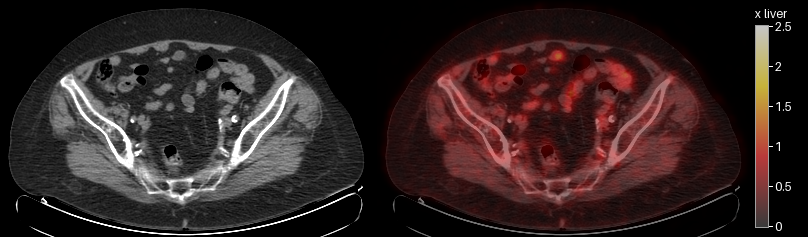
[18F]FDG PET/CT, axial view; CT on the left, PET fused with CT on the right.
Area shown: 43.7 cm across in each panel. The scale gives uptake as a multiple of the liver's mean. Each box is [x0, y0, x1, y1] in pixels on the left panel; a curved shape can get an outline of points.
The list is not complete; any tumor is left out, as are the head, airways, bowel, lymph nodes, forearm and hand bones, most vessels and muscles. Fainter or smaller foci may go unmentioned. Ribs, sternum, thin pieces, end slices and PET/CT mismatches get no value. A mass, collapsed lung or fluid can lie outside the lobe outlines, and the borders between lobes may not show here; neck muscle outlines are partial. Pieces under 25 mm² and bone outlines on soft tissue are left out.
Pelvic level.
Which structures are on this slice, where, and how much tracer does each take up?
| Structure | Location | Uptake |
|---|---|---|
| left iliac artery | [231, 115, 238, 122] | - |
| right iliac artery | [131, 116, 135, 122] | - |
| left iliac vein | [222, 117, 231, 127] | - |
| right iliac vein | [137, 116, 144, 124] | - |
| left gluteus maximus | outline 290,145 299,145 301,148 299,161 292,170 231,196 218,195 217,189 220,185 | about 0.4 x liver |
| right gluteus maximus | outline 75,141 87,144 112,167 137,182 145,191 146,199 134,199 78,173 67,158 67,146 | about 0.4 x liver |
| left gluteus medius | outline 306,91 315,99 316,120 313,126 300,139 254,158 260,146 294,115 | about 0.3 x liver |
| right gluteus medius | outline 57,99 62,101 77,126 104,146 112,154 112,159 91,147 82,137 65,137 55,132 50,120 50,106 | about 0.4 x liver |
| left gluteus minimus | outline 293,86 299,86 302,92 291,114 280,127 263,139 262,135 282,112 288,92 | about 0.4 x liver |
| right gluteus minimus | outline 64,90 85,119 100,132 102,139 74,118 63,96 | - |
| left iliopsoas muscle | outline 280,77 284,77 285,81 266,107 249,120 248,116 255,105 | - |
| right iliopsoas muscle | outline 86,91 106,106 125,108 127,116 123,124 120,125 95,110 85,96 | about 0.5 x liver |
| left iliac bone | outline 292,77 293,81 278,117 246,158 233,167 226,168 242,130 266,109 283,84 | about 0.5 x liver |
| right iliac bone | outline 67,75 72,76 91,106 124,132 131,152 136,154 131,169 118,161 104,134 82,116 71,94 60,84 | about 0.5 x liver |
| sacrum | outline 219,166 224,171 214,189 194,191 182,201 163,192 147,192 138,174 140,168 145,169 158,179 154,184 162,191 169,188 166,180 184,178 193,178 190,185 198,189 206,184 204,172 | about 0.4 x liver |